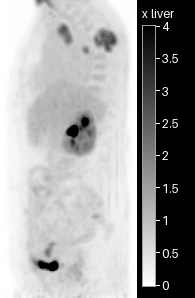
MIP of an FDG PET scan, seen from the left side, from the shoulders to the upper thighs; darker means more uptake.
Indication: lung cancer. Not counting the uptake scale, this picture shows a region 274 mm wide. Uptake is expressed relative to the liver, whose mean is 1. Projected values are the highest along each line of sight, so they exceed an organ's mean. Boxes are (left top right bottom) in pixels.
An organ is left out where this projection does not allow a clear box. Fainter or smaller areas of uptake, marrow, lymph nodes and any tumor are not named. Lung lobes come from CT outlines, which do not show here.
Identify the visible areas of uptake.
The heart is at (27 54 81 103), peak uptake 1.0 times the liver's mean. Liver (26 74 106 155): projected value about 1.1 x the liver's mean. The urinary bladder is at (30 257 61 273), peak above 4 times the liver's mean, the top of the scale. Kidney region (59 107 97 158): peak above 4 times the liver's mean, the top of the scale.
There is a focus of increased uptake at the level of the chest (peak uptake 3.0 times the liver's mean), at (92 27 117 53). There is a focus of increased uptake at the level of the chest (peak uptake 2.7 times the liver's mean), at (56 24 72 45). There is a focus of increased uptake at the level of the lower neck (peak uptake 2.4 times the liver's mean), at (34 0 53 8). There is a focus of increased uptake at the level of the chest (peak uptake 2.2 times the liver's mean), at (81 44 87 53).